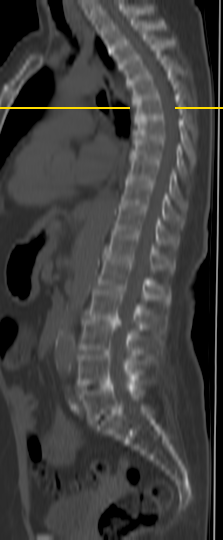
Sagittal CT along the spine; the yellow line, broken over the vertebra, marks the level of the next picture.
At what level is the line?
The line runs through the body of T6.
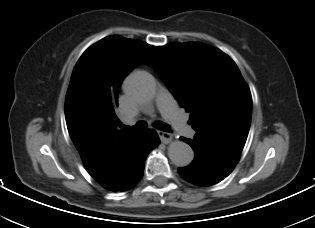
Transverse CT slice, soft-tissue window.
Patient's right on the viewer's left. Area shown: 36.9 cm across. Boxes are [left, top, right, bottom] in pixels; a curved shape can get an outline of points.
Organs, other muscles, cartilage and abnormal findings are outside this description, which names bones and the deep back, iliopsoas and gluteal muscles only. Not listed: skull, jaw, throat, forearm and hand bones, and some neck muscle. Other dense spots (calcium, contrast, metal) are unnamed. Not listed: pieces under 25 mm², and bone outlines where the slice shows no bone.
[{"structure": "T6 vertebra", "location": "[146, 153, 170, 179] and [133, 184, 176, 196]"}, {"structure": "left 3rd rib", "location": "[220, 47, 237, 62]"}, {"structure": "left 4th rib", "location": "[250, 86, 256, 103]"}, {"structure": "left 5th rib", "location": "[242, 129, 252, 157]"}, {"structure": "left 6th rib", "location": "[210, 174, 234, 190]"}, {"structure": "right 3rd rib", "location": "[78, 35, 103, 57]"}, {"structure": "right 4th rib", "location": "[61, 115, 68, 142]"}, {"structure": "right 5th rib", "location": "[79, 166, 91, 183]"}, {"structure": "right 6th rib", "location": "[107, 192, 125, 199]"}, {"structure": "sternum", "location": "[146, 34, 166, 45]"}, {"structure": "left scapula", "location": "[240, 148, 274, 182]"}, {"structure": "right scapula", "location": "[41, 145, 73, 178]"}, {"structure": "left deep back muscles", "location": "[166, 191, 191, 202]"}, {"structure": "right deep back muscles", "location": "[133, 192, 158, 204]"}]